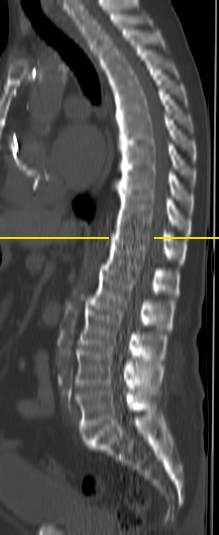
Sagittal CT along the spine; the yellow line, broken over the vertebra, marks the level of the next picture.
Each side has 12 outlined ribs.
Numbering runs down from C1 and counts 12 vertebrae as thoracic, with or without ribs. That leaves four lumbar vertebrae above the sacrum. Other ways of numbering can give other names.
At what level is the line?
The line crosses the T11 vertebral body.
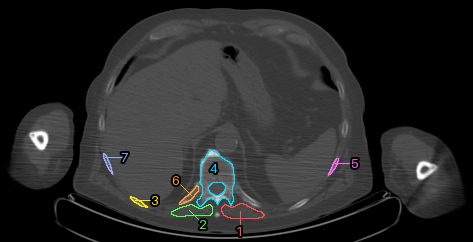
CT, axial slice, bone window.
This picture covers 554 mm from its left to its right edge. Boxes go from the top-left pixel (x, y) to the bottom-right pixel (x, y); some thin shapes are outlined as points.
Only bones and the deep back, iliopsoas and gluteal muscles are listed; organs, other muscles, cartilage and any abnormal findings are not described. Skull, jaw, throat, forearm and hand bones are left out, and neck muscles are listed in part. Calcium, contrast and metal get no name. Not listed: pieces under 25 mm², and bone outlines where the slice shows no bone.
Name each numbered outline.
1: left paraspinal muscles
2: right paraspinal muscles
3: right rib 10
4: T11
5: left rib 9
6: right rib 11
7: right rib 9
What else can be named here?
Left rib 7: (336, 81) to (344, 97)
Left rib 8: (342, 120) to (347, 136)
Left rib 10: (289, 198) to (308, 210)
Left rib 11: (243, 194) to (260, 206)
Right rib 7: (106, 78) to (114, 93)
Right rib 8: (99, 115) to (103, 130)
Left humerus: (416, 160) to (437, 179)
Right humerus: (29, 129) to (48, 150)